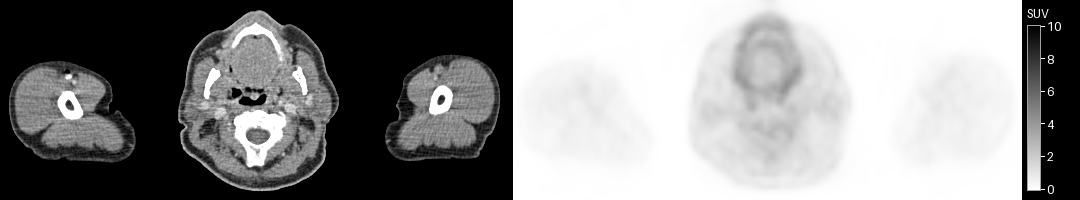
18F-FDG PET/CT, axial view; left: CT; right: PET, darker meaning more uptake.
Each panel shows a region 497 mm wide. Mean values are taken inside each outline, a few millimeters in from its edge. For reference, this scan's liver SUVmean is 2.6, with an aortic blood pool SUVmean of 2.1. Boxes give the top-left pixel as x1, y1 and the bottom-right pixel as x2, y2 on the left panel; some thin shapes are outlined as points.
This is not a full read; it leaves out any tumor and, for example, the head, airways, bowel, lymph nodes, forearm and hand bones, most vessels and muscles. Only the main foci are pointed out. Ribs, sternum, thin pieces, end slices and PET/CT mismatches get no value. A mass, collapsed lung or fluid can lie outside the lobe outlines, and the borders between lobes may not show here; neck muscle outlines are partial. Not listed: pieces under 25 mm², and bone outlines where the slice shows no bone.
Level of the upper cervical spine.
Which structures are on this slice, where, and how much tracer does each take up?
The left humerus is at x1=429 y1=85 x2=451 y2=114, SUVmean 0.7. Right humerus x1=58 y1=91 x2=82 y2=119: SUVmean 0.7. Cervical vertebra x1=234 y1=110 x2=284 y2=165: SUVmean 2.2.
Focal uptake at the level of the upper neck, left of the midline, in front of the spine, at x1=266 y1=68 x2=286 y2=95: peak SUV 4.4 in this picture. Focal uptake at the level of the upper neck, right of the midline, in front of the spine, at x1=223 y1=69 x2=239 y2=89: peak SUV 4.0 in this picture.